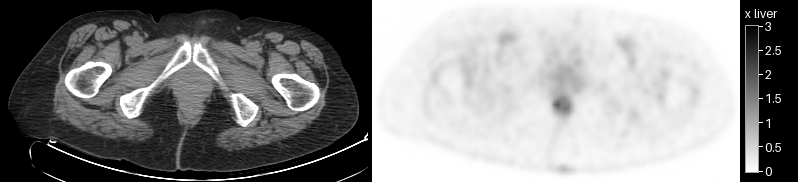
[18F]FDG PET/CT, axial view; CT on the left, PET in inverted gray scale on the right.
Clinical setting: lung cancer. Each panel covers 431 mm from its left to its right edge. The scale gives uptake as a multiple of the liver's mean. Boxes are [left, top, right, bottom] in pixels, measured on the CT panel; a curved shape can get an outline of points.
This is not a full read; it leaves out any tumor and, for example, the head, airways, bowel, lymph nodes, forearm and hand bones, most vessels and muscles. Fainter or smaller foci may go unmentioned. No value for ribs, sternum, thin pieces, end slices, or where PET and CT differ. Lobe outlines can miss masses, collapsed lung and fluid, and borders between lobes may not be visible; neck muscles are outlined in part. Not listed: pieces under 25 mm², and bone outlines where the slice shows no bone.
Pelvic level.
[{"structure": "left gluteus maximus", "location": "[219, 115, 312, 149]", "uptake": "mean uptake 0.2 times the liver's"}, {"structure": "right gluteus maximus", "location": "[56, 93, 151, 140]", "uptake": "mean uptake 0.2 times the liver's"}, {"structure": "left iliopsoas", "location": "[270, 52, 288, 69]", "uptake": "mean uptake 0.3 times the liver's"}, {"structure": "right iliopsoas", "location": "[102, 41, 120, 60]", "uptake": "mean uptake 0.3 times the liver's"}, {"structure": "left pubic bone", "location": "[193, 41, 223, 86]", "uptake": "mean uptake 0.6 times the liver's"}, {"structure": "left ischium", "location": "[230, 94, 257, 126]", "uptake": "mean uptake 0.4 times the liver's"}, {"structure": "right ischium and pubic bone", "location": "outline 185,41 191,48 189,61 154,86 145,96 138,115 129,118 122,110 120,97 151,85", "uptake": "mean uptake 0.5 times the liver's"}, {"structure": "left femur", "location": "[272, 73, 319, 110]", "uptake": "mean uptake 0.3 times the liver's"}, {"structure": "right femur", "location": "[65, 61, 111, 97]", "uptake": "mean uptake 0.4 times the liver's"}]